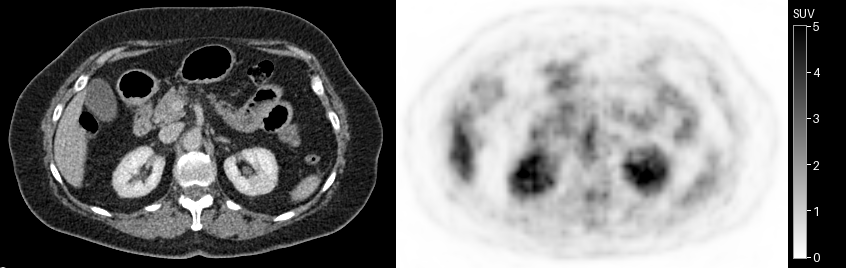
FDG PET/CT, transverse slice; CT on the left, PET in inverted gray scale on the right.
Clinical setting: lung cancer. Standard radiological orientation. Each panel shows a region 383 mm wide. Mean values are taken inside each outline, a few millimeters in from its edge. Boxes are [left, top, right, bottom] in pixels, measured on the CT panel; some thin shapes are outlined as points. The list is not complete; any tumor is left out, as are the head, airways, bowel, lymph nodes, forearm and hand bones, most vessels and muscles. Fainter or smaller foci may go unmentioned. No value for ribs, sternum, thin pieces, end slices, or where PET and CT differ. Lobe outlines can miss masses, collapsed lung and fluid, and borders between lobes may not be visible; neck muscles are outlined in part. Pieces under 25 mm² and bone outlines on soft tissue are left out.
Abdominal level.
Outlined structures:
- Left adrenal gland: [214, 137, 228, 142]
- Gallbladder: [85, 78, 116, 122]; SUVmean 1.3
- Left kidney: [223, 148, 276, 194]; SUVmean 3.6
- Right kidney: [112, 146, 165, 197]; SUVmean 4.1
- Liver: [54, 92, 88, 187]; SUVmean 2.8
- Pancreas: [154, 86, 190, 122] and [208, 94, 228, 117]; SUVmean 2.1
- Spleen: [290, 174, 321, 202]; SUVmean 1.9
- Stomach: [179, 45, 235, 82] and [120, 69, 156, 100]; SUVmean 0.6
- Aorta: [183, 131, 201, 150]; SUVmean 3.3
- Inferior vena cava: [159, 123, 181, 142]; SUVmean 2.2
- Portal and splenic vein: [173, 100, 182, 110]
- Left deep back muscles: [203, 208, 262, 237]; SUVmean 0.9
- Right deep back muscles: [123, 208, 188, 236]; SUVmean 1.0
- Vertebrae (parts of two levels): [179, 152, 207, 164] and [185, 181, 207, 185] and [183, 198, 207, 230]
- Right ribs: [74, 77, 87, 90] and [52, 106, 61, 120] and [51, 165, 61, 182] and [146, 205, 159, 210] and [92, 208, 110, 216]
- Left ribs: [313, 77, 322, 93] and [330, 112, 339, 128] and [322, 174, 335, 191] and [226, 201, 238, 208] and [274, 212, 293, 221]